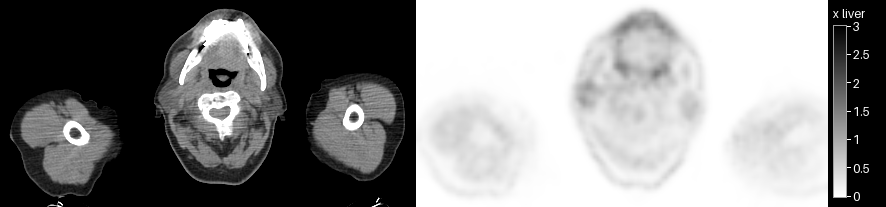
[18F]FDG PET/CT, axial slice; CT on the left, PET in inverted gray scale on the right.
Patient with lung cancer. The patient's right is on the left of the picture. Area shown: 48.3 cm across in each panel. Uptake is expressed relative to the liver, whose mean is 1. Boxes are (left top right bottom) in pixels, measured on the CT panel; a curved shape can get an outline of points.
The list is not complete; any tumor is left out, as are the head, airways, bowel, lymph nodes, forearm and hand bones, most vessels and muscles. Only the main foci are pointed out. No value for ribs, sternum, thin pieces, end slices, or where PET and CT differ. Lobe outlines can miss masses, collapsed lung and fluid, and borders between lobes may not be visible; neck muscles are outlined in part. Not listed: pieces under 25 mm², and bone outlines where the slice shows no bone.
Level of the upper cervical spine.
Left humerus (343 104 363 129): mean uptake 0.3 times the liver's. The right humerus is at (64 121 88 145), mean uptake 0.3 times the liver's. Cervical vertebra, (198 92 239 139), mean uptake 0.4 times the liver's.
A focus of increased uptake lies at the level of the upper neck, over 4 cm in front of the spine, near the midline, at (205 20 218 30); peak uptake 1.5 times the liver's mean.